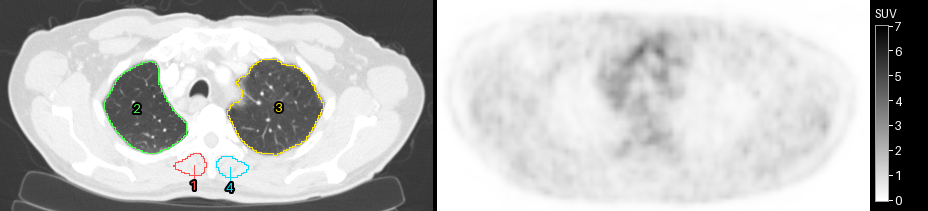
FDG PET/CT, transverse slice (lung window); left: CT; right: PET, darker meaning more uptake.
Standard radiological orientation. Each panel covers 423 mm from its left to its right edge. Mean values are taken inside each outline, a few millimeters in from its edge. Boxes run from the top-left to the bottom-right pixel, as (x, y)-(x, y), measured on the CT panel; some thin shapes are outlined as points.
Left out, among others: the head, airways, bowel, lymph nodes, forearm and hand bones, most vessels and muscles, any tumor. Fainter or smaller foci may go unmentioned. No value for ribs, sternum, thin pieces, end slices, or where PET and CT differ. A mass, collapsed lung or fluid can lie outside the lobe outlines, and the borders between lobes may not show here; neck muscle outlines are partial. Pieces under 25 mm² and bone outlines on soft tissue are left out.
The slice passes through the chest.
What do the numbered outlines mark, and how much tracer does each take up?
1: right paraspinal muscles, mean SUV 0.7
2: upper lobe of the right lung, mean SUV 0.4
3: upper lobe of the left lung, mean SUV 0.4
4: left paraspinal muscles, mean SUV 0.7
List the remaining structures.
Left clavicle: (237, 40)-(251, 56)
Left scapula: outline (359, 116) (376, 119) (357, 131) (352, 144) (338, 158) (337, 166) (344, 177) (330, 182) (323, 170) (312, 168) (331, 160) (347, 145) and (286, 168)-(310, 182); mean SUV 1.0
Right scapula: outline (54, 106) (70, 109) (74, 134) (94, 156) (111, 165) (128, 168) (134, 178) (124, 171) (102, 165) (95, 166) (89, 174) (76, 170) (73, 165) (86, 159) (85, 151) (73, 137) (67, 119) (53, 112); mean SUV 1.1
Sternum: (184, 28)-(243, 49)
Vertebrae (parts of two levels): (198, 105)-(223, 123) and outline (221, 117) (224, 119) (224, 138) (240, 148) (243, 157) (238, 158) (234, 153) (209, 155) (192, 150) (186, 157) (178, 158) (179, 151) (198, 136) (199, 125) (218, 124) and (209, 161)-(214, 177); mean SUV 1.6
Right ribs: (149, 37)-(174, 60) and (110, 61)-(129, 81) and (95, 101)-(103, 124) and outline (191, 123) (195, 134) (175, 155) (169, 154) (142, 163) (127, 157) (116, 146) (155, 156) (180, 143) (189, 133)
Left ribs: (256, 42)-(283, 60) and (298, 59)-(315, 83) and (324, 99)-(334, 118) and (227, 124)-(237, 141) and (293, 133)-(320, 158)
Focal uptake in the chest, near the midline, next to the sternum, at (187, 46)-(210, 65): SUV up to 4.2 here. A focus of increased uptake lies in the chest, near the midline, next to the sternum, at (217, 46)-(227, 57); SUV up to 3.9 here.